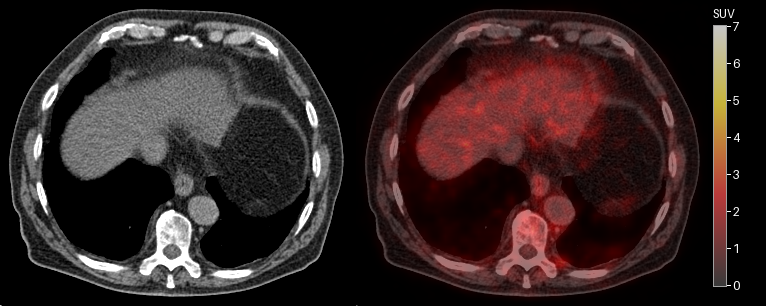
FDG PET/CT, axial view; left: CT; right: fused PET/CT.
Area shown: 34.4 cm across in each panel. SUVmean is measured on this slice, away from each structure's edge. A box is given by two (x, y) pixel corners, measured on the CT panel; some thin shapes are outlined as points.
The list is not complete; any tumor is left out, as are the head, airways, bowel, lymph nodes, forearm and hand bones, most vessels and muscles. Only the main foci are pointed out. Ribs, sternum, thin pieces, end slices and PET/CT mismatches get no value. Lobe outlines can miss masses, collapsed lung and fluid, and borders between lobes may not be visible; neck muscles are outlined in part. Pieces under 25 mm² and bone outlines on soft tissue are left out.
Lower chest and upper abdomen.
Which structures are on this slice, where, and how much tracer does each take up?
The liver is at (63, 70)-(233, 176), mean SUV 1.6. The lower lobe of the left lung is at (200, 177)-(307, 266), mean SUV 0.5. The lower lobe of the right lung is at (43, 134)-(172, 260), mean SUV 0.4. The middle lobe of the right lung is at outline (103, 49) (112, 50) (107, 77) (82, 95) (58, 133) (52, 136) (52, 115) (63, 92) (72, 78) (81, 74), mean SUV 0.4. Aorta (188, 195)-(219, 225): mean SUV 1.2. IVC (139, 135)-(168, 163): mean SUV 1.0. Left paraspinal muscles at (176, 271)-(215, 286). Right paraspinal muscles at (126, 269)-(164, 285). Vertebrae (parts of two levels) (140, 210)-(199, 277) and (166, 274)-(173, 286): mean SUV 1.9. Right ribs at (42, 86)-(56, 109) and (34, 135)-(41, 159) and (37, 183)-(47, 214) and (80, 257)-(124, 270). Left ribs at (306, 103)-(316, 126) and (313, 152)-(319, 176) and (294, 203)-(312, 234) and (213, 271)-(250, 277).